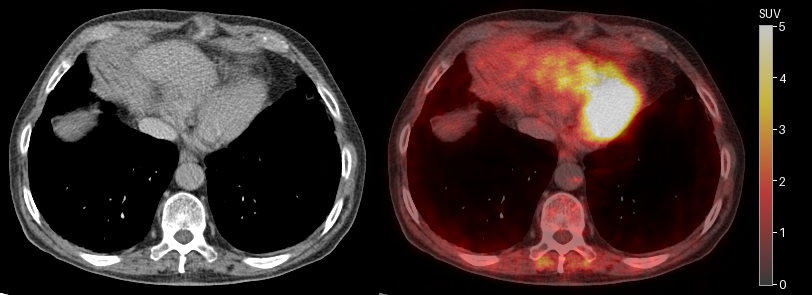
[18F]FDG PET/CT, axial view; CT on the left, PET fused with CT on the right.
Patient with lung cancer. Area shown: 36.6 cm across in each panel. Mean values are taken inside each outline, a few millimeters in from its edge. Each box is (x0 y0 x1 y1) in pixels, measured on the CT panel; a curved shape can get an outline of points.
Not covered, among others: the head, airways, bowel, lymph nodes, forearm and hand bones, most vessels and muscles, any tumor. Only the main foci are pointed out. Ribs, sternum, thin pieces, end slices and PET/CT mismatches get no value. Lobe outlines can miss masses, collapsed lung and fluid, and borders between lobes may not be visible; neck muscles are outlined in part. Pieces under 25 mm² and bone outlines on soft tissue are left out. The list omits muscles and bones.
Lower chest and upper abdomen.
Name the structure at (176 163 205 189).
Aorta, SUVmean 0.7.
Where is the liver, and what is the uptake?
At (106 41 212 109) and (57 121 81 137); SUVmean 2.4.
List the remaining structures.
Right middle lobe: (39 55 92 122); SUVmean 0.7
Left upper lobe: outline 300,76 312,81 318,99 305,100 272,117 265,116 263,112 268,107 296,88
Myocardium: (194 75 269 145); SUVmean 4.9
Right lower lobe: (28 103 176 251); SUVmean 0.3
Right atrium: (154 103 182 126)
Left ventricle: (206 104 241 131)
Inferior vena cava: (139 118 176 140); SUVmean 0.8
Left lower lobe: (206 100 341 252); SUVmean 0.3
Right ventricle: (165 73 221 112); SUVmean 2.1